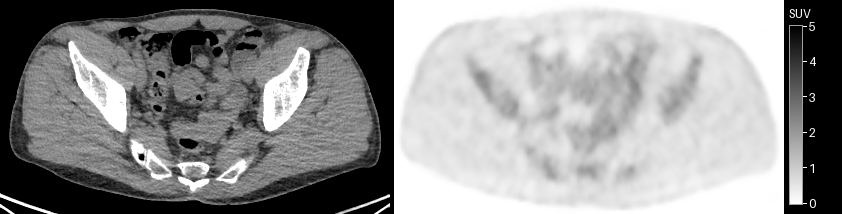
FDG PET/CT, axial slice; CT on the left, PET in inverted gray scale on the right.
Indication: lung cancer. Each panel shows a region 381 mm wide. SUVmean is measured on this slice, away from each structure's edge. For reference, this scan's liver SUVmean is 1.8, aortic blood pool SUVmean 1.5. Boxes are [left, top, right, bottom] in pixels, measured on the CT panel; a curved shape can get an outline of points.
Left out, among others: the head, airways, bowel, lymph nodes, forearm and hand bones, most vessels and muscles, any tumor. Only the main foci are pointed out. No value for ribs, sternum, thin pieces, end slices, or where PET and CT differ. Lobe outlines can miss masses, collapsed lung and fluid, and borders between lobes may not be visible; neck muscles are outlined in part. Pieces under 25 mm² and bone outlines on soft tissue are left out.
The slice passes through the pelvis.
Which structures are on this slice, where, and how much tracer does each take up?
The left external iliac artery is at [249, 54, 256, 64]. Right external iliac artery: [133, 51, 141, 65]. Left external iliac vein: [242, 63, 253, 82]. Right external iliac vein: [135, 66, 146, 87]. The left gluteus maximus is at [238, 130, 365, 191], mean SUV 0.6. The right gluteus maximus is at [30, 130, 150, 188], mean SUV 0.6. The left gluteus medius is at [286, 60, 366, 139], mean SUV 0.6. Right gluteus medius [25, 60, 109, 141]: mean SUV 0.6. The left gluteus minimus is at outline 320,54 330,58 325,93 314,109 294,121 312,87, mean SUV 0.6. Right gluteus minimus outline 54,50 63,53 73,83 94,105 101,120 83,111 59,90 49,61: mean SUV 0.7. The left iliopsoas muscle is at [255, 32, 317, 80], mean SUV 0.6. The right iliopsoas muscle is at [64, 29, 133, 85], mean SUV 0.6. Left iliac bone [263, 48, 309, 131]: mean SUV 1.5. Right iliac bone [68, 42, 126, 131] and [131, 140, 143, 157]: mean SUV 1.5. The sacrum is at [176, 162, 208, 190] and [146, 150, 171, 178] and [217, 161, 245, 182], mean SUV 1.6.